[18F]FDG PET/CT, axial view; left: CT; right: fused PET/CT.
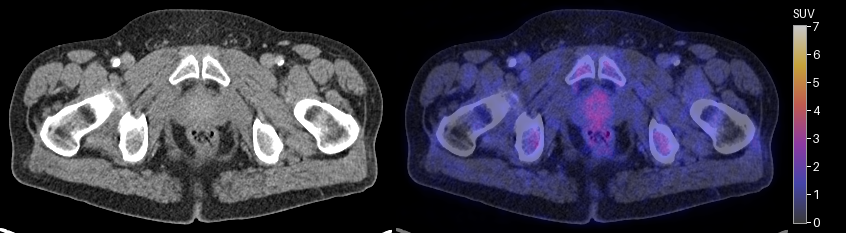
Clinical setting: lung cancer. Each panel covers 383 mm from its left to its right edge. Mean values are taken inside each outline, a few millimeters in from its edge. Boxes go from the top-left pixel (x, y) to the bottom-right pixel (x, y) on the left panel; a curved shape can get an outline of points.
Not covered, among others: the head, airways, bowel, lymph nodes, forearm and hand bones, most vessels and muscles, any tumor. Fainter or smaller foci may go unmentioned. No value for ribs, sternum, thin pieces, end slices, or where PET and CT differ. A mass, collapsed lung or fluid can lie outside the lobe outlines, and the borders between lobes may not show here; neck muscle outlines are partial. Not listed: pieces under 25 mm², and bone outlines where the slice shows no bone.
The slice passes through the pelvis.
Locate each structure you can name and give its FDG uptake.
On this slice:
Left femoral artery: (275, 55) to (283, 65)
Right femoral artery: (110, 58) to (119, 65)
Left femoral vein: (261, 54) to (273, 65)
Right femoral vein: (121, 54) to (133, 65)
Left gluteus maximus: (215, 152) to (363, 202); SUVmean about 0.6
Right gluteus maximus: (38, 155) to (179, 201); SUVmean about 0.7
Left iliopsoas: (288, 66) to (314, 93); SUVmean about 1.1
Right iliopsoas: (81, 63) to (106, 88); SUVmean about 0.8
Left ischium: (254, 118) to (282, 164); SUVmean about 1.7
Left pubic bone: (203, 54) to (230, 85); SUVmean about 1.7
Right ischium: (120, 114) to (146, 161); SUVmean about 1.5
Right pubic bone: (169, 54) to (197, 84); SUVmean about 1.9
Left femur: (293, 98) to (358, 153); SUVmean about 0.7
Right femur: (40, 90) to (123, 156); SUVmean about 0.7